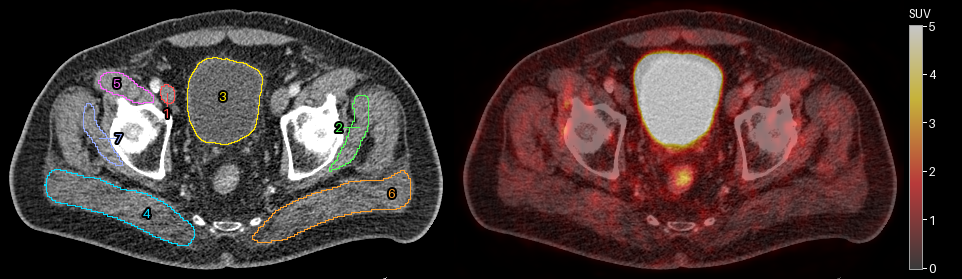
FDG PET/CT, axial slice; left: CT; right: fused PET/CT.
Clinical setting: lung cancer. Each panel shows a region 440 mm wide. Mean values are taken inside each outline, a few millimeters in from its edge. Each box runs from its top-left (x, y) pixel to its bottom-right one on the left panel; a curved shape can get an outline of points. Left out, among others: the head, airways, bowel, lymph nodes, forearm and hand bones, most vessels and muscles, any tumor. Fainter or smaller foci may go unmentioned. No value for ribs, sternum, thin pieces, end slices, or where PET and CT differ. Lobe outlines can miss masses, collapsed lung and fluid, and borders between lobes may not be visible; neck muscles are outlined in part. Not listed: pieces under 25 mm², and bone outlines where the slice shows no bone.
Pelvic level.
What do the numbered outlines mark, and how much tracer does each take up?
1: right external iliac or femoral vein, mean SUV 0.7
2: left gluteus minimus, mean SUV 0.9
3: bladder, peak above the display maximum of SUV 5
4: right gluteus maximus, mean SUV 0.7
5: right iliopsoas muscle, mean SUV 0.9
6: left gluteus maximus, mean SUV 0.6
7: right gluteus minimus, mean SUV 0.8
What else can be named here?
Left external iliac or femoral artery: (289, 83) to (299, 94)
Right external iliac or femoral artery: (149, 80) to (159, 91)
Left external iliac or femoral vein: (271, 87) to (290, 112); mean SUV 0.9
Left gluteus medius: (355, 98) to (396, 176); mean SUV 0.9
Right gluteus medius: (54, 100) to (91, 169); mean SUV 0.9
Left iliopsoas muscle: (297, 70) to (353, 103); mean SUV 0.8
Left iliac bone and acetabulum: (281, 94) to (343, 179); mean SUV 0.7
Right iliac bone and acetabulum: (110, 97) to (171, 179); mean SUV 0.6
Sacrum: (210, 221) to (243, 233) and (193, 215) to (204, 225) and (250, 218) to (260, 225)